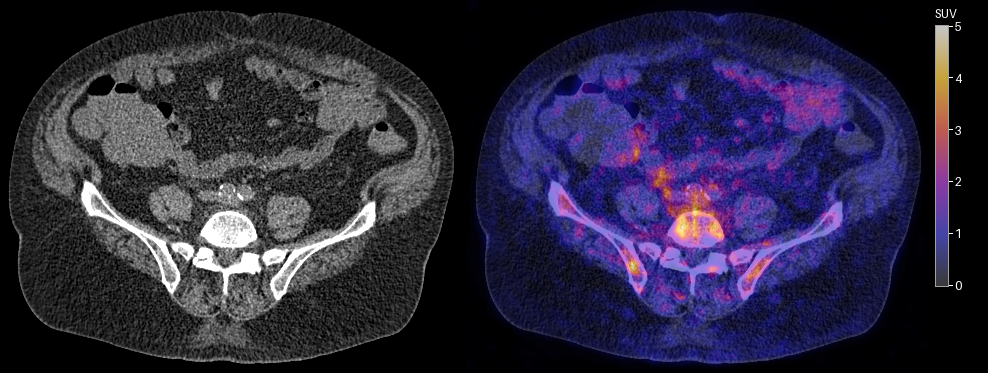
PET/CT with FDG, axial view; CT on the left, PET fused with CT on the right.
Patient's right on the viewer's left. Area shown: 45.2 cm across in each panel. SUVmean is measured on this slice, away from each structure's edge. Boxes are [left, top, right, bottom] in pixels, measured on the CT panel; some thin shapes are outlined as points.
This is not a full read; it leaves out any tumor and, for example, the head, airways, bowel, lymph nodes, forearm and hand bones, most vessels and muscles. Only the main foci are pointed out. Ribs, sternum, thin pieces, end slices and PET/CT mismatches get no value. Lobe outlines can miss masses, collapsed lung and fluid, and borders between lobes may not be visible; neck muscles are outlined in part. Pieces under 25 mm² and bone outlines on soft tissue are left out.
Pelvis.
Outlined structures:
- Left common iliac artery: [238, 185, 255, 201]; SUVmean 1.5
- Right common iliac artery: [218, 184, 235, 197]
- Left common iliac vein: [219, 196, 243, 207]
- Right common iliac vein: [198, 190, 217, 201]
- Left deep back muscles: [232, 278, 269, 317]; SUVmean 1.1
- Right deep back muscles: [179, 270, 218, 314]; SUVmean 1.2
- Left gluteus medius: [292, 235, 366, 289]; SUVmean 0.9
- Right gluteus medius: outline 90,219 120,228 141,242 154,259 157,274 147,274 105,246 91,230; SUVmean 1.2
- Left psoas: [265, 196, 307, 237]; SUVmean 1.2
- Left iliacus: [293, 233, 321, 246]
- Right psoas: [151, 187, 191, 220]; SUVmean 1.1
- Right iliacus: [133, 221, 157, 232]
- Left ilium: outline 370,201 374,202 375,215 371,226 361,234 316,250 305,258 287,282 284,294 276,300 270,282 292,251 337,235; SUVmean 1.9
- Right ilium: outline 87,181 92,182 119,218 164,241 180,278 172,294 162,281 155,256 137,235 100,215 90,215 81,198; SUVmean 2.1
- Sacrum: [261, 248, 286, 264] and [172, 242, 194, 260] and [195, 248, 211, 258] and [248, 255, 258, 261]; SUVmean 1.6
- Vertebra: [201, 211, 255, 247] and [198, 259, 217, 270] and [221, 259, 254, 291]; SUVmean 2.9